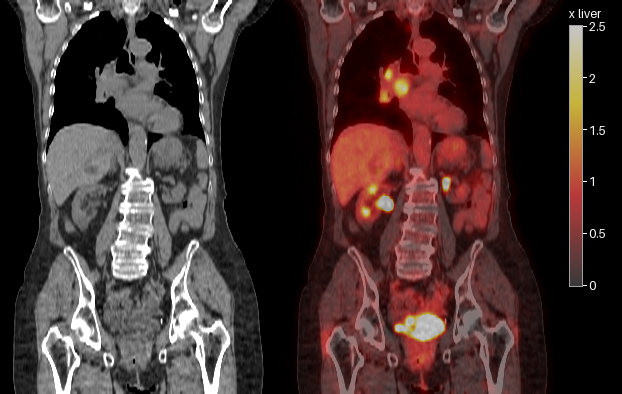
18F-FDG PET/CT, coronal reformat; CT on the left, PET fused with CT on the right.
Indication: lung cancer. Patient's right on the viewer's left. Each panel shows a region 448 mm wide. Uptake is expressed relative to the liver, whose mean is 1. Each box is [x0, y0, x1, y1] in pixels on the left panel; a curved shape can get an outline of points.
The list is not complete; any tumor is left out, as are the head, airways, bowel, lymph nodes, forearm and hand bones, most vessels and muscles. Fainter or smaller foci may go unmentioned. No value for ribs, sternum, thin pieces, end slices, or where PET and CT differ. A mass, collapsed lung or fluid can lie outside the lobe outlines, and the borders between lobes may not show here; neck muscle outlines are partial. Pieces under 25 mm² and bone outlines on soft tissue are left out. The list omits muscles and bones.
The plane lies in the middle of the trunk.
| Structure | Location | Uptake |
|---|---|---|
| left adrenal | [154, 156, 161, 165] | - |
| right adrenal | [109, 156, 116, 174] | - |
| bladder | [138, 316, 158, 334] | peak above the display maximum of 2.5 x liver |
| left kidney | [162, 181, 186, 202] | - |
| right kidney | [72, 184, 102, 227] | about 1.1 x liver |
| liver | [47, 125, 118, 205] | here 1.0 times the whole liver's mean |
| lower lobe of the left lung | [183, 116, 204, 140] and [147, 131, 161, 146] | - |
| lower lobe of the right lung | [47, 100, 127, 146] | about 0.3 x liver |
| middle lobe of the right lung | [55, 91, 94, 105] | - |
| upper lobe of the left lung | [136, 13, 199, 121] | about 0.2 x liver |
| upper lobe of the right lung | [55, 13, 126, 96] | about 0.2 x liver |
| spleen | [196, 141, 206, 168] | about 0.6 x liver |
| stomach with its contents | [155, 138, 182, 165] | about 0.9 x liver |
| heart muscle | [151, 103, 180, 133] | - |
| left atrium | [118, 91, 157, 118] | about 0.8 x liver |
| left ventricle | [154, 109, 171, 124] | - |
| aorta | [129, 128, 146, 165] and [132, 41, 150, 55] | about 0.8 x liver |
| IVC | [115, 134, 119, 146] | - |
| pulmonary artery | [139, 63, 153, 77] and [102, 81, 123, 90] | about 0.8 x liver |
On PET there is increased uptake at [111, 313, 160, 340], in or next to the bladder (peak above the display maximum of 2.5 x liver). Increased uptake in or close to the right kidney lies at [79, 210, 83, 215], [86, 188, 90, 193] and [94, 197, 109, 209]; highest among them: peak above the display maximum of 2.5 x liver.
A focus of increased uptake lies in the chest, near the midline, next to the pulmonary artery and the left atrium, at [112, 84, 124, 96]; peak above the display maximum of 2.5 x liver. There is a focus of increased uptake in the chest, right of the midline, next to the upper lobe of the right lung and the pulmonary artery (up to 2.2 x liver), at [100, 69, 107, 80]. A focus of increased uptake lies in the chest, right of the midline, next to the lower lobe of the right lung and the middle lobe of the right lung, at [97, 94, 102, 99]; up to 1.7 x liver.
There is increased uptake at [158, 178, 165, 190] (peak above the display maximum of 2.5 x liver).